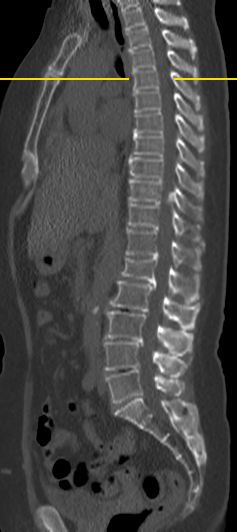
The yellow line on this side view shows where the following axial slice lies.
The line crosses the T5 vertebral body.
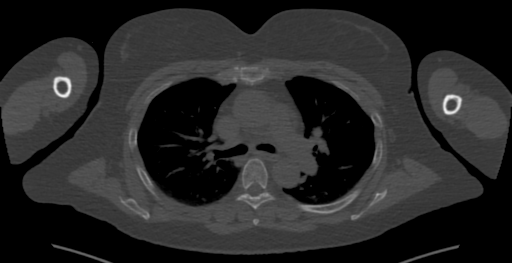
Transverse CT slice, bone window.
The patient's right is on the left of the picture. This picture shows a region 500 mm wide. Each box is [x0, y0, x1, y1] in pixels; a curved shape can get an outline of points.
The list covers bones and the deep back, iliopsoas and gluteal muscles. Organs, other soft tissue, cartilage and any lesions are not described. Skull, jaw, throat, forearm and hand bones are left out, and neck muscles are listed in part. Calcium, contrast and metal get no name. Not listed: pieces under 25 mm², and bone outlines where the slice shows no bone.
[{"structure": "T5 vertebra", "location": "[241, 159, 267, 188] and [237, 193, 273, 208]"}, {"structure": "left 3rd rib", "location": "[332, 81, 357, 97]"}, {"structure": "left 4th rib", "location": "[371, 112, 382, 126]"}, {"structure": "left 5th rib", "location": "[374, 139, 382, 166]"}, {"structure": "left 6th rib", "location": "outline 358,189 359,192 350,203 333,212 304,211 297,206 297,204 323,206 336,203"}, {"structure": "right 3rd rib", "location": "[147, 81, 171, 100]"}, {"structure": "right 4th rib", "location": "[129, 127, 136, 148]"}, {"structure": "right 5th rib", "location": "[137, 164, 154, 194]"}, {"structure": "sternum", "location": "[234, 67, 267, 83]"}, {"structure": "left humerus", "location": "[442, 94, 461, 114]"}, {"structure": "right humerus", "location": "[52, 76, 71, 98]"}, {"structure": "left scapula", "location": "[351, 190, 386, 219]"}, {"structure": "right scapula", "location": "[122, 199, 149, 218]"}, {"structure": "left deep back muscles", "location": "[260, 203, 294, 223]"}, {"structure": "right deep back muscles", "location": "[217, 203, 251, 223]"}]